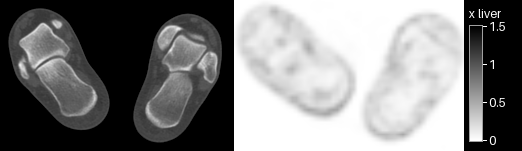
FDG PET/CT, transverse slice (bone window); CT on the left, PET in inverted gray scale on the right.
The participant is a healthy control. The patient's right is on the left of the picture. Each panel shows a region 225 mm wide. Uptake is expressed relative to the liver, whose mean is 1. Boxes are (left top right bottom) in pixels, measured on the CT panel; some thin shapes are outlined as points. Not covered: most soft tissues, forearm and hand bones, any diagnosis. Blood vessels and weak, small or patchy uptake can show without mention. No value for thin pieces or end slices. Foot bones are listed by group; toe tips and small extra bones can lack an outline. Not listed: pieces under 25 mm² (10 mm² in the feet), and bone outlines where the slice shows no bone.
Ankle or foot level.
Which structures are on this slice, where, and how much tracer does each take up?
Left fibula, (196 50 217 82), mean uptake 0.1 times the liver's. Right fibula: (18 54 29 78). The left tibia is at outline 171,24 203,36 205,42 193,38 185,31 180,31 168,47 162,50 157,42 158,36, mean uptake 0.2 times the liver's. The right tibia is at (50 19 62 30). The left tarsal bones are at (145 32 207 128), mean uptake 0.1 times the liver's. Right tarsal bones, (19 22 96 116), mean uptake 0.2 times the liver's.